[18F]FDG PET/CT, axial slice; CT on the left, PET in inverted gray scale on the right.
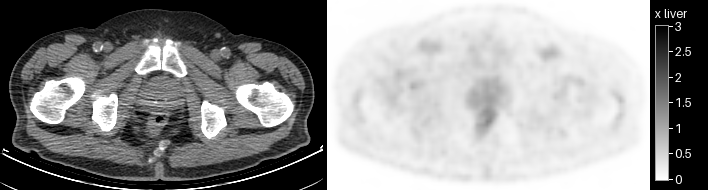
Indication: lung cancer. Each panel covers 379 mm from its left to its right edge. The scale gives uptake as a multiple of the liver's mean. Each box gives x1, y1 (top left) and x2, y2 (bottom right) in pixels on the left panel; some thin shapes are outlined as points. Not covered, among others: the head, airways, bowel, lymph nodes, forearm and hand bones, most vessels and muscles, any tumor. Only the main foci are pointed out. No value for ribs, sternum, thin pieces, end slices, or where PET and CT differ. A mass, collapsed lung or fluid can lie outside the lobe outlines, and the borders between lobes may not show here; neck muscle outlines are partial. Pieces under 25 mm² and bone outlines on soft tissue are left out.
Pelvic level.
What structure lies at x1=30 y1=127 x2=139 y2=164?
Right gluteus maximus, mean uptake 0.3 times the liver's.
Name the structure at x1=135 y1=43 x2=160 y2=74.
Right pubic bone, mean uptake 0.6 times the liver's.
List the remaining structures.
Left pubic bone: x1=162 y1=40 x2=186 y2=77; mean uptake 0.5 times the liver's
Left gluteus maximus: x1=171 y1=130 x2=286 y2=166; mean uptake 0.2 times the liver's
Left ischium: x1=201 y1=101 x2=225 y2=138; mean uptake 0.4 times the liver's
Right iliopsoas: x1=66 y1=53 x2=92 y2=70; mean uptake 0.3 times the liver's
Left femoral artery: x1=221 y1=47 x2=229 y2=57
Left femoral vein: x1=211 y1=50 x2=220 y2=58
Right ischium: x1=92 y1=94 x2=117 y2=131; mean uptake 0.5 times the liver's
Right femoral artery: x1=93 y1=42 x2=102 y2=51
Left iliopsoas: x1=231 y1=61 x2=257 y2=79; mean uptake 0.2 times the liver's
Left femur: x1=236 y1=83 x2=292 y2=126; mean uptake 0.3 times the liver's
Right femur: x1=30 y1=76 x2=85 y2=123; mean uptake 0.4 times the liver's
Right femoral vein: x1=104 y1=44 x2=110 y2=50